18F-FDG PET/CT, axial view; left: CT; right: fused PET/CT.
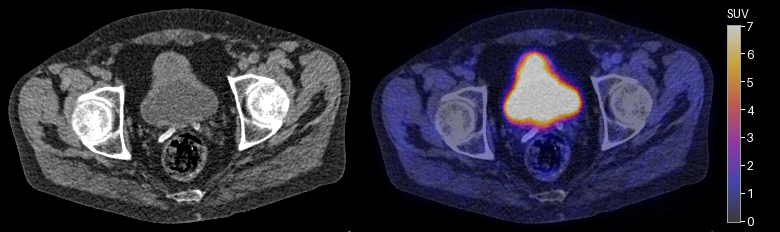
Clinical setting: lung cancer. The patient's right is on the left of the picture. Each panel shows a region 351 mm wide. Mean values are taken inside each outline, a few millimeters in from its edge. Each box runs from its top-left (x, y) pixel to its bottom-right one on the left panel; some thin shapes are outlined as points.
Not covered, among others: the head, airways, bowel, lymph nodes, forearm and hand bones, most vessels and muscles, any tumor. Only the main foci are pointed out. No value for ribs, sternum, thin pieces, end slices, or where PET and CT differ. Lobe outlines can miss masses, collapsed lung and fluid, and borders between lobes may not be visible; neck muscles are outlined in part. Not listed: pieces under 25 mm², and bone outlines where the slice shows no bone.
Pelvis.
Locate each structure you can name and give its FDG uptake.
Structures:
Urinary bladder: (140, 53) to (217, 125); peak above SUV 7, the top of the scale
Left external iliac or femoral artery: (249, 52) to (259, 62)
Right external iliac or femoral artery: (91, 66) to (100, 75)
Left external iliac or femoral vein: (238, 59) to (248, 68)
Right external iliac or femoral vein: (101, 69) to (111, 81)
Left gluteus maximus: outline (326, 122) (330, 123) (327, 145) (310, 167) (239, 198) (217, 199) (218, 189) (229, 177) (277, 156); SUVmean 0.7
Right gluteus maximus: (40, 154) to (159, 205); SUVmean 0.7
Left gluteus medius: (308, 71) to (336, 127); SUVmean 0.8
Right gluteus medius: (20, 94) to (59, 153); SUVmean 1.0
Left gluteus minimus: (289, 69) to (316, 124); SUVmean 1.0
Right gluteus minimus: outline (51, 102) (79, 143) (77, 147) (63, 141) (54, 126) (47, 121) (47, 109); SUVmean 0.9
Left iliopsoas: (252, 51) to (287, 75); SUVmean 1.0
Right iliopsoas: (61, 69) to (94, 88); SUVmean 0.9
Left ilium and acetabulum: (228, 74) to (284, 150); SUVmean 0.6
Right ilium and acetabulum: (78, 85) to (130, 159); SUVmean 0.6
Coccyx or lowest sacrum: (177, 189) to (202, 201)
Left femur: (247, 80) to (289, 124); SUVmean 0.4
Right femur: (70, 98) to (113, 143); SUVmean 0.4